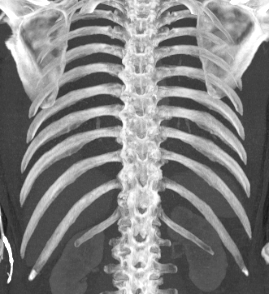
CT, coronal projection of the back half of the rib cage (maximum intensity).
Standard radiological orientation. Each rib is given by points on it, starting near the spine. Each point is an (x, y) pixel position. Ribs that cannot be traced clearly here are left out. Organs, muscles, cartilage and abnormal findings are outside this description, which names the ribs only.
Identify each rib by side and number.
Right 1st rib: (92, 6)
Right 2nd rib: (113, 4)
Left 2nd rib: (171, 4)
Right 3rd rib: (113, 17) (92, 15) (72, 18)
Left 3rd rib: (171, 17)
Right 4th rib: (112, 32) (91, 30) (70, 35)
Left 4th rib: (170, 33) (191, 31)
Right 5th rib: (110, 48) (89, 49) (68, 56)
Left 5th rib: (169, 51) (190, 49)
Right 6th rib: (109, 67) (89, 69) (68, 76)
Left 6th rib: (168, 71) (189, 72)
Right 7th rib: (109, 88) (88, 91) (68, 99)
Left 7th rib: (168, 91) (188, 92) (209, 102)
Right 8th rib: (109, 109) (88, 113) (68, 122)
Left 8th rib: (168, 111) (188, 113) (209, 123)
Right 9th rib: (110, 131) (89, 136) (68, 146)
Left 9th rib: (168, 132) (189, 138) (210, 150)
Right 10th rib: (111, 156) (90, 163) (69, 176)
Left 10th rib: (169, 155) (190, 163) (211, 178)
Right 11th rib: (111, 184) (90, 197) (68, 219)
Left 11th rib: (169, 184) (190, 196) (210, 216)
Right 12th rib: (110, 220) (89, 234)
Left 12th rib: (168, 222) (189, 235) (209, 250)